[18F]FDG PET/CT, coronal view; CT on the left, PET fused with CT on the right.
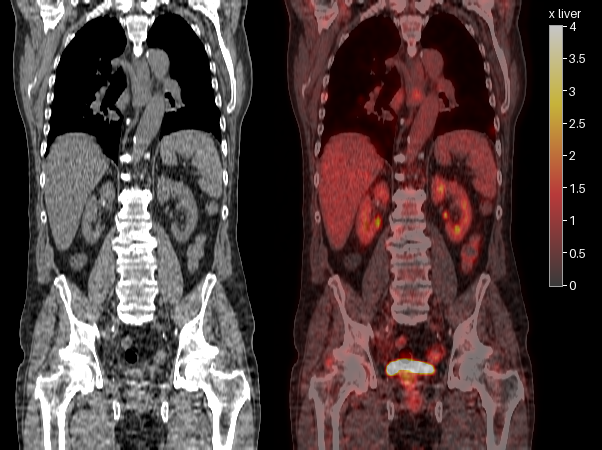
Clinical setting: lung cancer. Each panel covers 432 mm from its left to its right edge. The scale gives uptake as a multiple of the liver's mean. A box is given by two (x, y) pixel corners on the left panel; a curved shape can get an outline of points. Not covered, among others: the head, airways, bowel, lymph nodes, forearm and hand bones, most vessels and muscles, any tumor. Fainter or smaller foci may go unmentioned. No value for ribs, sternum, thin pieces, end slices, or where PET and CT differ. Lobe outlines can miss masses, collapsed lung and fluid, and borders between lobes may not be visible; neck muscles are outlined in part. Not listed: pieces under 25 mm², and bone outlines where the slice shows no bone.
The plane lies in the back part of the trunk.
Anatomy and uptake:
- Right adrenal gland: (109, 169)-(112, 174)
- Urinary bladder: (140, 372)-(147, 377)
- Left kidney: (157, 175)-(197, 243); mean uptake 1.3 times the liver's
- Right kidney: (82, 194)-(101, 243) and (100, 181)-(115, 202); mean uptake 1.4 times the liver's
- Liver: (45, 134)-(108, 249); mean uptake on this slice 1.1 times the whole liver's mean
- Left lower lobe: (160, 84)-(220, 140); mean uptake 0.3 times the liver's
- Right lower lobe: (48, 91)-(120, 161); mean uptake 0.3 times the liver's
- Right middle lobe: (53, 91)-(88, 105)
- Left upper lobe: (147, 16)-(211, 90); mean uptake 0.2 times the liver's
- Right upper lobe: (54, 16)-(126, 93); mean uptake 0.2 times the liver's
- Spleen: (160, 128)-(221, 199); mean uptake 0.8 times the liver's
- Aorta: (133, 91)-(165, 161) and (147, 50)-(169, 80); mean uptake 0.8 times the liver's
- Pulmonary artery: (162, 78)-(179, 96)
- Left gluteus medius: (211, 284)-(241, 365); mean uptake 0.3 times the liver's
- Right gluteus medius: (29, 287)-(58, 377); mean uptake 0.4 times the liver's
- Left gluteus minimus: outline (207, 312) (210, 312) (213, 319) (212, 330) (216, 340) (224, 344) (228, 350) (231, 359) (228, 368) (225, 368) (220, 350) (216, 346) (211, 346) (203, 333) (203, 319); mean uptake 0.4 times the liver's
- Right gluteus minimus: outline (59, 312) (64, 312) (66, 316) (69, 340) (63, 349) (58, 350) (58, 355) (52, 365) (46, 371) (40, 371) (56, 340); mean uptake 0.5 times the liver's
- Left iliopsoas: outline (154, 225) (159, 225) (161, 230) (164, 231) (175, 256) (181, 281) (181, 299) (183, 300) (190, 291) (193, 291) (194, 287) (199, 287) (200, 302) (197, 311) (194, 312) (193, 318) (187, 321) (183, 327) (179, 327) (176, 321) (175, 306) (165, 299) (161, 290) (158, 274) (160, 259) (157, 255) (159, 237) (154, 233); mean uptake 0.3 times the liver's
- Right iliopsoas: (71, 231)-(115, 321); mean uptake 0.3 times the liver's
- Left ilium and acetabulum: outline (207, 275) (215, 275) (216, 280) (202, 316) (202, 336) (205, 343) (217, 350) (217, 352) (211, 358) (206, 358) (205, 361) (195, 361) (194, 365) (181, 372) (194, 384) (193, 390) (187, 390) (186, 386) (174, 386) (173, 383) (176, 356) (179, 352) (180, 331) (200, 311) (203, 284); mean uptake 0.4 times the liver's
- Left inferior pubic (ischiopubic) ramus: (160, 400)-(167, 421)
- Right ilium and acetabulum: outline (59, 275) (63, 275) (65, 278) (74, 315) (81, 322) (85, 322) (86, 325) (91, 325) (93, 328) (93, 349) (101, 375) (101, 386) (93, 386) (94, 375) (89, 374) (86, 368) (82, 368) (81, 365) (68, 365) (69, 359) (61, 358) (59, 355) (59, 350) (65, 350) (70, 343) (70, 322) (58, 287) (54, 283) (55, 278) (58, 278); mean uptake 0.5 times the liver's
- Right inferior pubic (ischiopubic) ramus: (113, 400)-(119, 418)
- Sacrum: (119, 312)-(151, 324)
- Right clavicle: (85, 0)-(88, 2)
- Left femur: (184, 356)-(249, 449); mean uptake 0.3 times the liver's
- Right femur: (35, 359)-(91, 449); mean uptake 0.4 times the liver's
- Right humerus: (36, 0)-(60, 11); mean uptake 0.2 times the liver's
- Left scapula: outline (189, 0) (219, 0) (219, 8) (217, 9) (219, 30) (232, 62) (235, 81) (235, 105) (232, 111) (228, 111) (228, 103) (231, 99) (230, 75) (220, 49) (214, 22) (205, 15) (204, 11) (200, 11) (199, 8) (193, 8); mean uptake 0.5 times the liver's
- Right scapula: (41, 0)-(63, 30) and (70, 0)-(77, 5) and (29, 84)-(31, 93); mean uptake 0.7 times the liver's
- Vertebrae (parts of 11 levels): (109, 0)-(130, 11) and (141, 0)-(163, 11) and (130, 16)-(140, 18) and (127, 19)-(146, 36) and (131, 37)-(143, 49) and (135, 50)-(140, 55) and (128, 178)-(131, 180) and (122, 191)-(149, 199) and (119, 200)-(148, 221) and (115, 222)-(153, 243) and (114, 244)-(154, 265) and (117, 266)-(156, 286) and (116, 287)-(158, 311); mean uptake 0.5 times the liver's
- Right ribs: outline (105, 0) (107, 0) (109, 3) (109, 8) (104, 8) (103, 11) (99, 12) (99, 15) (95, 16) (95, 18) (89, 18) (88, 21) (86, 21) (89, 12) (92, 12) (93, 9) (97, 9) (101, 3) (105, 2) and (120, 16)-(124, 24) and (65, 34)-(73, 46) and (53, 56)-(58, 68) and (49, 75)-(54, 86) and (47, 94)-(52, 102) and (45, 109)-(49, 118) and (44, 125)-(48, 133) and (41, 144)-(45, 155) and (40, 175)-(44, 186) and (41, 212)-(45, 221)
- Left ribs: (149, 16)-(153, 24) and (192, 25)-(199, 33) and (206, 44)-(210, 55) and (210, 62)-(214, 71) and (211, 78)-(217, 90) and (215, 97)-(221, 105) and (220, 119)-(224, 130) and (222, 141)-(226, 155) and (223, 172)-(227, 183) and (222, 206)-(227, 218)
On PET there is increased uptake at (112, 359)-(160, 374), in or next to the urinary bladder (peak above 4 times the liver's mean, the top of the scale). Increased uptake in or close to the left kidney lies at (165, 187)-(168, 190), (170, 212)-(172, 218) and (181, 225)-(185, 233); brightest of these: peak uptake 2.7 times the liver's mean. On PET there is increased uptake at (101, 219)-(105, 224), in or next to the right kidney (peak uptake 2.8 times the liver's mean).
A focus of increased uptake lies in the chest, near the midline, at (140, 91)-(145, 96); peak uptake 1.6 times the liver's mean.
There is also increased uptake at (129, 375)-(135, 377) (peak uptake 2.3 times the liver's mean).